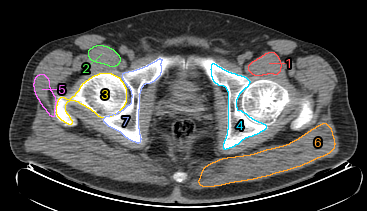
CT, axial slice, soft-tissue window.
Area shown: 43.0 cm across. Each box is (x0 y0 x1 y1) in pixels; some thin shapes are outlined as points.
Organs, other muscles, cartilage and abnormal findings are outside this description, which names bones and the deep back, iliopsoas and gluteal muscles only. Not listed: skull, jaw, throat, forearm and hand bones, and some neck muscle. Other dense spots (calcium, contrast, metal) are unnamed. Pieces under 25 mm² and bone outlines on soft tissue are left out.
Pelvis.
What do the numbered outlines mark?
1: left iliopsoas
2: right iliopsoas
3: right femur
4: left hip bone around the acetabulum
5: right gluteus medius
6: left gluteus maximus
7: right acetabulum, superior pubic ramus and ischium
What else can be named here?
Coccyx or lowest sacrum: (173 173 185 181)
Left femur: (242 80 290 126) and (295 102 310 126)
Right gluteus maximus: (34 121 160 184)